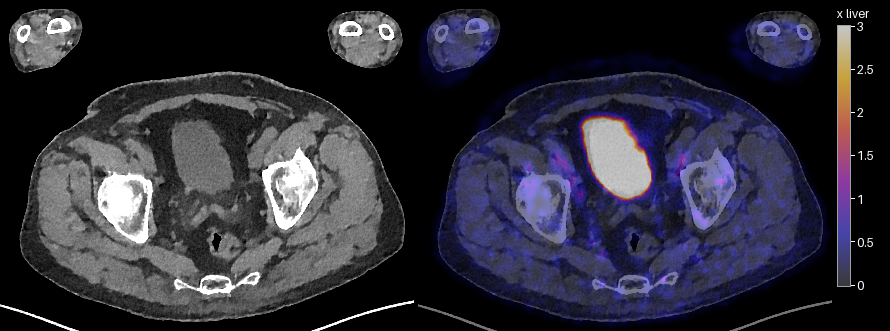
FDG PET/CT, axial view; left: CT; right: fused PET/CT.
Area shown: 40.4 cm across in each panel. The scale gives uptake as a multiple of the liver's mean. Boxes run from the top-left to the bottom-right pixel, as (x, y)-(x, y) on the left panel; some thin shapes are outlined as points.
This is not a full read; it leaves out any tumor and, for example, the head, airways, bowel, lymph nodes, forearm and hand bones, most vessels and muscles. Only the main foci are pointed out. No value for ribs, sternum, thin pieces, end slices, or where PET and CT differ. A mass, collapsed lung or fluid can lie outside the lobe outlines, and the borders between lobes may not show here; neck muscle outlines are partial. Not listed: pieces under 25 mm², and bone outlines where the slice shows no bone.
Pelvic level.
[{"structure": "urinary bladder", "location": "(172, 120)-(233, 193)", "uptake": "peak above 3 times the liver's mean, the top of the scale"}, {"structure": "left external iliac or femoral artery", "location": "(260, 127)-(276, 143)"}, {"structure": "right external iliac or femoral artery", "location": "(125, 139)-(139, 152)"}, {"structure": "left external iliac or femoral vein", "location": "(248, 139)-(266, 169)", "uptake": "mean uptake 0.3 times the liver's"}, {"structure": "right external iliac or femoral vein", "location": "(137, 149)-(156, 174)", "uptake": "mean uptake 0.7 times the liver's"}, {"structure": "left gluteus maximus", "location": "outline (365, 226) (373, 226) (375, 230) (369, 248) (284, 291) (273, 295) (263, 295) (259, 291) (262, 279) (300, 250) (327, 243)", "uptake": "mean uptake 0.3 times the liver's"}, {"structure": "right gluteus maximus", "location": "outline (48, 241) (153, 273) (172, 287) (173, 298) (167, 303) (156, 302) (94, 282) (60, 262) (48, 248)", "uptake": "mean uptake 0.2 times the liver's"}, {"structure": "left gluteus medius", "location": "(296, 144)-(373, 242)", "uptake": "mean uptake 0.2 times the liver's"}, {"structure": "right gluteus medius", "location": "(39, 170)-(113, 251)", "uptake": "mean uptake 0.3 times the liver's"}, {"structure": "left gluteus minimus", "location": "(305, 141)-(335, 218)", "uptake": "mean uptake 0.2 times the liver's"}, {"structure": "right gluteus minimus", "location": "outline (76, 170) (84, 173) (93, 203) (119, 237) (106, 234) (77, 205) (71, 188) (71, 178)", "uptake": "mean uptake 0.2 times the liver's"}, {"structure": "left iliopsoas", "location": "(267, 122)-(313, 160)", "uptake": "mean uptake 0.2 times the liver's"}, {"structure": "right iliopsoas", "location": "(88, 144)-(141, 174)", "uptake": "mean uptake 0.2 times the liver's"}, {"structure": "left ilium and acetabulum", "location": "(262, 146)-(318, 229)", "uptake": "mean uptake 0.3 times the liver's"}, {"structure": "right ilium and acetabulum", "location": "(97, 166)-(152, 243)", "uptake": "mean uptake 0.4 times the liver's"}, {"structure": "sacrum", "location": "(196, 275)-(233, 294) and (239, 272)-(259, 285) and (174, 279)-(193, 289)", "uptake": "mean uptake 0.2 times the liver's"}]